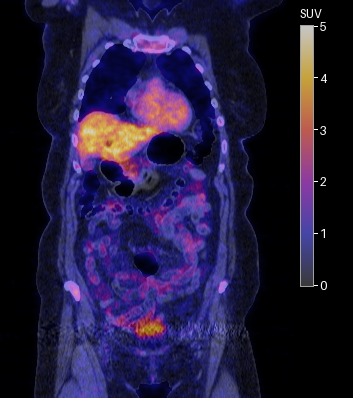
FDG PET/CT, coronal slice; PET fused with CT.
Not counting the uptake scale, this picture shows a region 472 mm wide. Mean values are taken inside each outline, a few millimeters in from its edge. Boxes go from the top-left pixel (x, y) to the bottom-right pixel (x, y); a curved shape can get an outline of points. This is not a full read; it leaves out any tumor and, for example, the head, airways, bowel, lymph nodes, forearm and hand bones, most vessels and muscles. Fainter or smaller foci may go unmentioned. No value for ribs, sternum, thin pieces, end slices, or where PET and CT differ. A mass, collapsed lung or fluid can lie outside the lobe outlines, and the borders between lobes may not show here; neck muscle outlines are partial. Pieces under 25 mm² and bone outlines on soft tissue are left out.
The plane lies in the front part of the trunk.
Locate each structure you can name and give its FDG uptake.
The gallbladder is at (81, 158) to (94, 170), SUVmean about 1.6, below the liver. Liver (78, 111) to (157, 164): SUVmean about 3.6. The right middle lobe is at (79, 73) to (132, 119), SUVmean about 0.6, well below the liver. Left upper lobe, (158, 51) to (213, 117), SUVmean about 0.6, well below the liver. Right upper lobe (92, 45) to (143, 82): SUVmean about 0.6, well below the liver. The stomach is at (101, 161) to (158, 198) and (144, 133) to (185, 166), SUVmean about 0.4, well below the liver. Myocardium, (159, 92) to (192, 130), SUVmean about 2.3, below the liver. Right atrium at (131, 92) to (135, 98). The left ventricle is at (166, 98) to (187, 127), SUVmean about 2.7, below the liver. Right ventricle, (131, 77) to (166, 130), SUVmean about 2.3, below the liver. The left iliopsoas is at (209, 300) to (218, 318). Right iliopsoas (81, 300) to (93, 333): SUVmean about 1.0. The left hip bone is at (219, 280) to (227, 292). Right hip bone, (64, 280) to (78, 299), SUVmean about 2.0. The sternum is at (134, 36) to (166, 52). Right ribs at (123, 39) to (126, 46) and (104, 43) to (112, 48) and (92, 60) to (98, 67) and (82, 75) to (87, 82) and (78, 90) to (82, 98) and (74, 111) to (78, 119) and (71, 135) to (75, 145) and (73, 161) to (79, 174). Left ribs: (183, 47) to (190, 53) and (196, 64) to (202, 72) and (205, 81) to (211, 89) and (211, 99) to (216, 108) and (217, 116) to (223, 125) and (221, 141) to (226, 153) and (219, 165) to (223, 172).